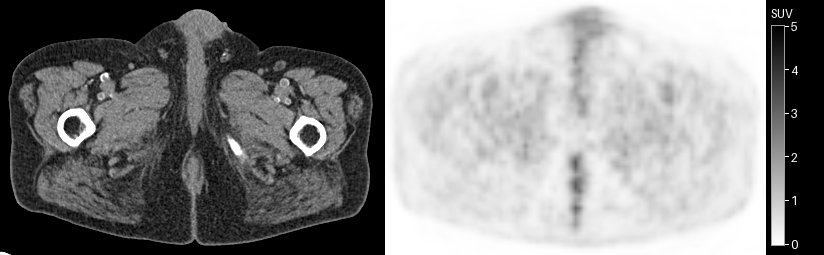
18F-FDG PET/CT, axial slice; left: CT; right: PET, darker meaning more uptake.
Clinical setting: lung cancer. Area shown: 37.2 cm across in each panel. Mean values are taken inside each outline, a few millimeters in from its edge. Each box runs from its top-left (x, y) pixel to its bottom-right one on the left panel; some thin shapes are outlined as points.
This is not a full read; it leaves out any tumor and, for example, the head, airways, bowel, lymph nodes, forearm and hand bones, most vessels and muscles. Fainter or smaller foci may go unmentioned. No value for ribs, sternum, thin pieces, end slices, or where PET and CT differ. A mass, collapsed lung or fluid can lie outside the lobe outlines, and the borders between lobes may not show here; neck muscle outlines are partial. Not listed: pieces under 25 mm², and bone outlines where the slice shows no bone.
Pelvis.
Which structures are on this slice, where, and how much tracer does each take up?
Outlined structures:
Left gluteus maximus: (249, 170) to (339, 220); SUVmean about 0.7
Right gluteus maximus: (43, 162) to (139, 220); SUVmean about 0.6
Left ischium: (227, 136) to (243, 158)
Left femur: (289, 116) to (325, 155); SUVmean about 0.7
Right femur: (57, 108) to (95, 146); SUVmean about 0.7